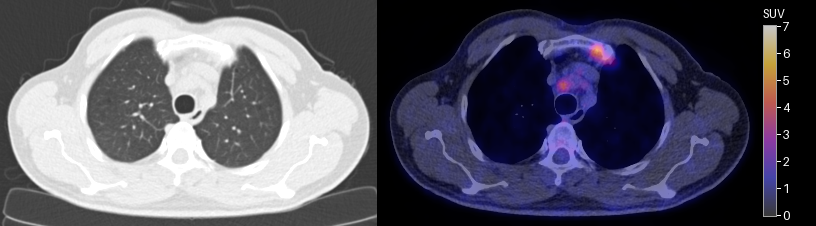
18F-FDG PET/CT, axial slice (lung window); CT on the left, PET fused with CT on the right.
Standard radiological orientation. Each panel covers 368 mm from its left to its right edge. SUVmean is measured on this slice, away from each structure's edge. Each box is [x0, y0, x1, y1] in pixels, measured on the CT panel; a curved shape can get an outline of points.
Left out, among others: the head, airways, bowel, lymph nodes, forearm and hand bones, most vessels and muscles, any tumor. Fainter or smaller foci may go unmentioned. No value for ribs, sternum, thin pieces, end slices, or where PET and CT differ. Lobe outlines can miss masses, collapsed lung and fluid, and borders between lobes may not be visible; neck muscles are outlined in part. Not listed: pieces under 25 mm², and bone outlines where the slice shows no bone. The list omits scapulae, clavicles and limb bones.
Chest.
[{"structure": "left upper lobe", "location": "[193, 46, 282, 167]", "uptake": "SUVmean about 0.4"}, {"structure": "right upper lobe", "location": "[87, 38, 178, 162]", "uptake": "SUVmean about 0.4"}, {"structure": "left deep back muscles", "location": "[183, 169, 212, 190]", "uptake": "SUVmean about 0.8"}, {"structure": "right deep back muscles", "location": "[143, 168, 172, 191]", "uptake": "SUVmean about 0.8"}, {"structure": "sternum", "location": "[170, 34, 220, 53]"}, {"structure": "vertebrae (parts of two levels)", "location": "[174, 123, 192, 132] and outline 171,131 193,134 193,158 203,162 209,172 201,167 191,167 176,176 166,165 157,164 167,156 167,137 and [174, 177, 178, 184]"}, {"structure": "right ribs", "location": "[102, 35, 132, 67] and [81, 95, 86, 120] and [89, 140, 103, 161] and [159, 142, 165, 153]"}, {"structure": "left ribs", "location": "[258, 54, 280, 90] and [275, 123, 286, 148] and [196, 141, 207, 159] and [232, 162, 265, 174]"}]
Focal uptake in the chest, left of the midline, next to the sternum, at [209, 47, 230, 62]: peak SUV 4.8 in this picture. There is a focus of increased uptake in the chest, near the midline (peak SUV 4.0 in this picture), at [177, 81, 187, 90].